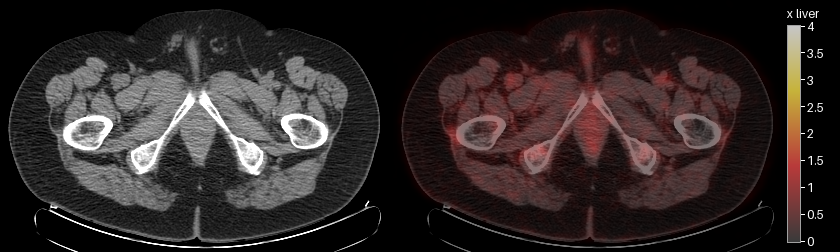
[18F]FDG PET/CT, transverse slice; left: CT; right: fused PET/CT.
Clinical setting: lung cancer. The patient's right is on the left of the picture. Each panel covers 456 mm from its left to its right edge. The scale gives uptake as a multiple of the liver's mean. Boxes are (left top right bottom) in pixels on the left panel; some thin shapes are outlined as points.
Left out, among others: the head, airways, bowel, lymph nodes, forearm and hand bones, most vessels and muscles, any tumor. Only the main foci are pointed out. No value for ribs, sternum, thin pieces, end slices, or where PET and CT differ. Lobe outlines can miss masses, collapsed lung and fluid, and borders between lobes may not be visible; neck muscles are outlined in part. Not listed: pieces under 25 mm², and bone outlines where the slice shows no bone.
Pelvic level.
Outlined structures:
- Left gluteus maximus: (228 158 322 207); about 0.2 x liver
- Right gluteus maximus: (65 155 172 208); about 0.3 x liver
- Left iliopsoas muscle: (282 89 299 111); about 0.3 x liver
- Right iliopsoas muscle: (92 93 111 114); about 0.4 x liver
- Left ischium and pubis: outline 201,91 206,93 228,131 253,143 262,152 257,174 246,170 232,141 199,102; about 0.5 x liver
- Right ischium and pubis: outline 190,92 194,96 193,103 165,135 152,165 139,173 132,162 131,152 164,134; about 0.6 x liver
- Left femur: (281 113 327 148); about 0.1 x liver
- Right femur: (63 115 112 150); about 0.3 x liver